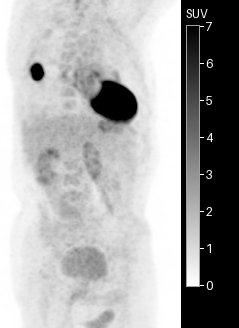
MIP of an FDG PET scan, right anterior oblique view, rotated 45°, shoulders to thighs, in inverted gray scale.
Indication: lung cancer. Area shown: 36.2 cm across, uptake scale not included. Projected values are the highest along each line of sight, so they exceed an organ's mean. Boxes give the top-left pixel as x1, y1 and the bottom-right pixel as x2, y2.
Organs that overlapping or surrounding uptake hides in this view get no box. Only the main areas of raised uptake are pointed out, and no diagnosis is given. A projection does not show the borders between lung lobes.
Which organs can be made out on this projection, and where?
Heart, x1=68 y1=63 x2=139 y2=123, peak over SUV 7, where the scale ends. Liver, x1=21 y1=111 x2=126 y2=181, projected value about SUV 2.0. The left kidney is at x1=77 y1=132 x2=105 y2=186, peak SUV 3.6 in this picture. Right kidney x1=29 y1=140 x2=64 y2=195: peak SUV 4.4 in this picture. The urinary bladder is at x1=61 y1=245 x2=110 y2=282, peak SUV 3.4 in this picture.
A focus of increased uptake lies in the right lung field, in or next to the right lower lobe, at x1=27 y1=61 x2=44 y2=82; peak over SUV 7, where the scale ends. There is a focus of increased uptake in the chest, right of the midline (peak SUV 3.3 in this picture), at x1=61 y1=69 x2=67 y2=79.